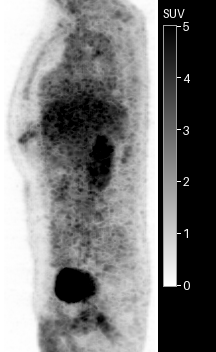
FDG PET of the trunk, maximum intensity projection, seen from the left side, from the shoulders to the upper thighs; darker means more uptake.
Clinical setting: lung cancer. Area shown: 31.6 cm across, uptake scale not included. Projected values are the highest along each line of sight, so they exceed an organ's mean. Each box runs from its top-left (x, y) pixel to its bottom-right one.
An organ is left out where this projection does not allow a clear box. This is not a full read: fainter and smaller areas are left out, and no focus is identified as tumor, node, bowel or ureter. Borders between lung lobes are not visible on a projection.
The heart is at (35, 60) to (100, 107), SUV up to 4.8 here. The bladder is at (54, 267) to (96, 305), peak above the display maximum of SUV 5. Kidney region, (82, 133) to (116, 197), peak above the display maximum of SUV 5.